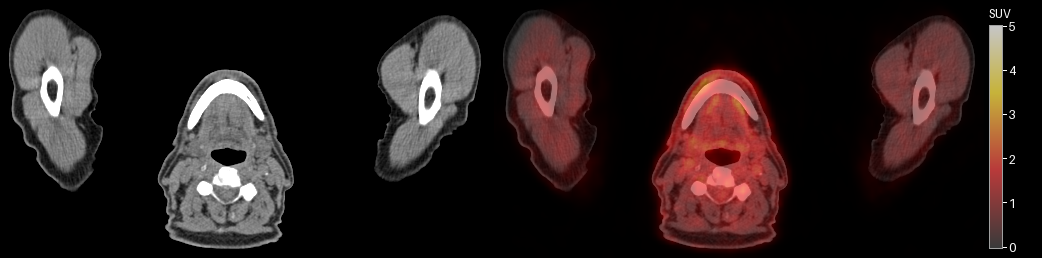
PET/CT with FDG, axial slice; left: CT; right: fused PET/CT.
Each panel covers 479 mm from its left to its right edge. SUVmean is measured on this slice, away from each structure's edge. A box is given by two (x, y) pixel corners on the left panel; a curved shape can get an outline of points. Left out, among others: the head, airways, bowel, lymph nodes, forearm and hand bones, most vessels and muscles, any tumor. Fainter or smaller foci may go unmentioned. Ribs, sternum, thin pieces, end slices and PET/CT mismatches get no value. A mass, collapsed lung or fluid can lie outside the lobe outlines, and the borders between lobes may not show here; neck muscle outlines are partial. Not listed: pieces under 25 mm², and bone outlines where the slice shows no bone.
Level of the middle cervical spine.
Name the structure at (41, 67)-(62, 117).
Right humerus, SUVmean 0.9.
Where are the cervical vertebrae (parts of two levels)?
At (218, 167)-(236, 184) and (213, 176)-(222, 184) and (232, 176)-(239, 186) and (198, 181)-(211, 194) and (240, 184)-(256, 195) and (244, 195)-(252, 200).
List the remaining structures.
Left humerus: (418, 71)-(440, 125); SUVmean 0.8